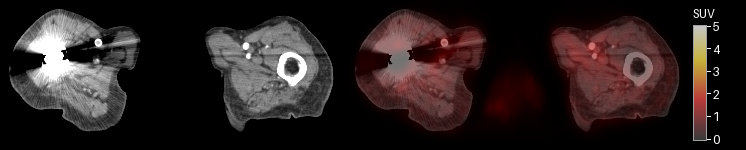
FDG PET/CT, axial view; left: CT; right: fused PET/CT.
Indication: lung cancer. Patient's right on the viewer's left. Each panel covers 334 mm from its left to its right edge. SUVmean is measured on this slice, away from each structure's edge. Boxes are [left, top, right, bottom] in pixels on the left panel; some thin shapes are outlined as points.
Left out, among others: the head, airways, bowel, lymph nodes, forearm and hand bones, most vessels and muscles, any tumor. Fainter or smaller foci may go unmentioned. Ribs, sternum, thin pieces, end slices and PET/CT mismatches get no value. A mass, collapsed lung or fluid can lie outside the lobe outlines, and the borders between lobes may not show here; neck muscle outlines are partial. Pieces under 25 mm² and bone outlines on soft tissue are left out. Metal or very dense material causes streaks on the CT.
Level of the upper thighs, below the pelvic bones.
| Structure | Location | Uptake |
|---|---|---|
| left gluteus maximus | [266, 89, 294, 106] | mean SUV 0.7 |
| left femur | [277, 51, 306, 85] | mean SUV 0.3 |
| right femur | [42, 42, 69, 79] | mean SUV 0.2 |